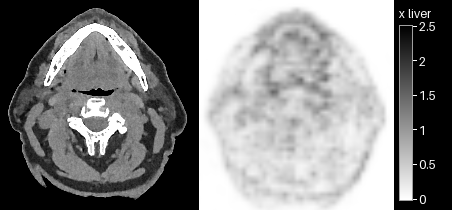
18F-FDG PET/CT, axial view; CT on the left, PET in inverted gray scale on the right.
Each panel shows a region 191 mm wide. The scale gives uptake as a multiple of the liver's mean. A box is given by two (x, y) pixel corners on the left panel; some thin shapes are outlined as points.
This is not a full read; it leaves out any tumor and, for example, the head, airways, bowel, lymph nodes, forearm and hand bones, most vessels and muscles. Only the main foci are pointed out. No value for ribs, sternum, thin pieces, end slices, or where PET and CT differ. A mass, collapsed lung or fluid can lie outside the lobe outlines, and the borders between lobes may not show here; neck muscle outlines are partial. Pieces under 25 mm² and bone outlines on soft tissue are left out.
Level of the upper cervical spine.
On this slice:
- Cervical vertebrae (parts of two levels): (90, 98)-(101, 102) and (81, 106)-(87, 117) and (102, 106)-(126, 136) and (67, 117)-(80, 127) and outline (76, 121) (81, 121) (84, 127) (94, 134) (103, 132) (110, 123) (118, 128) (118, 131) (115, 134) (105, 134) (93, 139) (93, 153) (90, 154) (87, 148) (87, 137) (71, 128) (71, 124)